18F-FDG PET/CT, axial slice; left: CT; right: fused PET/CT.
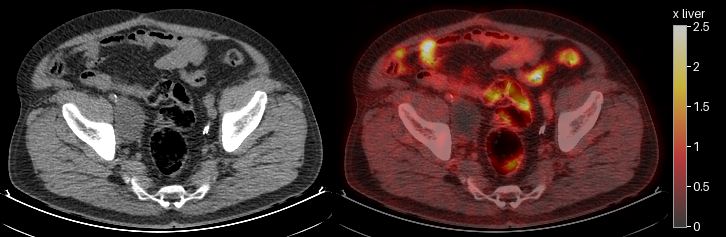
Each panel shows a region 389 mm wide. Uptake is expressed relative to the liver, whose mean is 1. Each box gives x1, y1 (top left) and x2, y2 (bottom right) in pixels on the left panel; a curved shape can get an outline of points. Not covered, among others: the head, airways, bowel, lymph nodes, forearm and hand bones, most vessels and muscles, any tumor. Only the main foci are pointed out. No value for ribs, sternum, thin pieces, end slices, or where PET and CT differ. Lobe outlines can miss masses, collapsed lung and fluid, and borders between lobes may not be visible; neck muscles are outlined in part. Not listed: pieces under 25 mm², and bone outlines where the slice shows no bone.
The slice passes through the pelvis.
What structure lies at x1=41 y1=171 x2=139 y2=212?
Right gluteus maximus, about 0.3 x liver.
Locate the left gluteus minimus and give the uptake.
Outline 273,101 281,102 286,109 268,132 246,145 247,137 262,122; about 0.4 x liver.
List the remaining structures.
Left gluteus maximus: x1=203 y1=164 x2=295 y2=209; about 0.3 x liver
Left iliac bone: x1=222 y1=91 x2=266 y2=151; about 0.4 x liver
Left gluteus medius: x1=235 y1=107 x2=303 y2=167; about 0.3 x liver
Right gluteus minimus: outline 50,111 56,112 67,127 92,148 95,156 89,156 64,141 47,119; about 0.5 x liver
Right gluteus medius: x1=28 y1=122 x2=100 y2=172; about 0.4 x liver
Right iliopsoas muscle: x1=56 y1=91 x2=111 y2=122; about 0.5 x liver
Right iliac vein: x1=116 y1=98 x2=122 y2=104
Left iliac artery: x1=207 y1=93 x2=213 y2=101
Left iliopsoas muscle: x1=219 y1=76 x2=273 y2=110; about 0.4 x liver
Right iliac bone: x1=62 y1=103 x2=114 y2=160; about 0.5 x liver
Sacrum: x1=133 y1=183 x2=208 y2=206; about 0.3 x liver
Left iliac vein: x1=205 y1=97 x2=215 y2=118
Right iliac artery: x1=109 y1=94 x2=116 y2=100
Further areas of uptake in the abdomen or pelvis: x1=87 y1=41 x2=97 y2=58 and x1=196 y1=72 x2=204 y2=80; brightest of these: peak above the display maximum of 2.5 x liver.